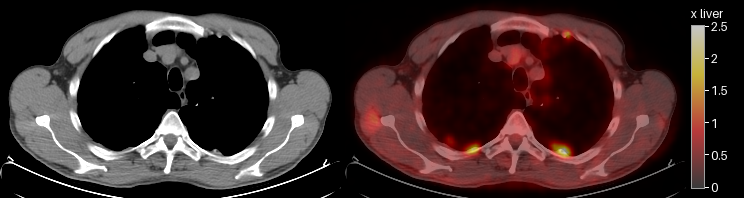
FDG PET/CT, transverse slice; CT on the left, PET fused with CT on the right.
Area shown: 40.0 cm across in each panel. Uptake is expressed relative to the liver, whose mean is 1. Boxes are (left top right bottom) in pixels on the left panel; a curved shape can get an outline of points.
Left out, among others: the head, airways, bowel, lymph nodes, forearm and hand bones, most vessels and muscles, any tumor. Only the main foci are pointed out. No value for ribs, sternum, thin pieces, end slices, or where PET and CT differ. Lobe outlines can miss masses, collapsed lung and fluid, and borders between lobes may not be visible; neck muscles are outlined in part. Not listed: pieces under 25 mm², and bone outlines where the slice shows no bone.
The slice passes through the chest.
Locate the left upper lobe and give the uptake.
At (177 33 268 155); mean uptake 0.2 times the liver's.
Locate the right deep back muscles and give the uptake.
At (139 153 165 171); mean uptake 0.5 times the liver's.
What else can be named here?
Left deep back muscles: (173 155 197 172); mean uptake 0.4 times the liver's
Left ribs: (232 36 254 57) and (268 81 275 99) and (263 117 273 134) and outline 185,132 192,142 217,156 231,156 249,148 254,150 234,163 216,161 195,151 185,141
Right scapula: outline 43,115 48,116 49,127 54,137 65,149 88,162 103,165 105,170 93,168 77,172 79,162 76,157 59,146 51,132 36,122 36,118
Vertebrae (parts of two levels): (158 111 184 134) and (141 138 166 158) and outline 179,138 185,146 198,155 198,159 192,158 180,149 170,151 and (164 150 173 172); mean uptake 0.7 times the liver's
Right upper lobe: (77 28 180 149) and (155 32 173 44); mean uptake 0.2 times the liver's
Sternum: (148 15 202 34)
Left scapula: outline 295,115 302,116 302,123 291,130 287,140 278,149 263,158 259,164 261,173 259,175 242,174 236,177 241,170 256,163 286,139 291,128 291,119
Right ribs: (94 33 113 55) and (70 80 78 95) and (71 113 80 130) and (126 131 158 152) and (90 145 117 159)
A focus of increased uptake lies in the left lung field, in or next to the left upper lobe, at (208 145 225 156); peak above 2.5 times the liver's mean, the top of the scale. There is a focus of increased uptake in the chest, right of the midline, next to the right upper lobe and a right rib (peak uptake 2.1 times the liver's mean), at (123 145 132 153).